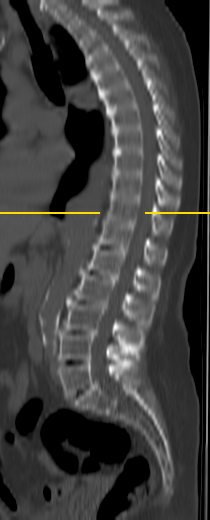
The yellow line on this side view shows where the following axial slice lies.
Level: T11.
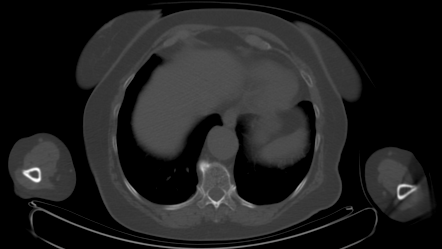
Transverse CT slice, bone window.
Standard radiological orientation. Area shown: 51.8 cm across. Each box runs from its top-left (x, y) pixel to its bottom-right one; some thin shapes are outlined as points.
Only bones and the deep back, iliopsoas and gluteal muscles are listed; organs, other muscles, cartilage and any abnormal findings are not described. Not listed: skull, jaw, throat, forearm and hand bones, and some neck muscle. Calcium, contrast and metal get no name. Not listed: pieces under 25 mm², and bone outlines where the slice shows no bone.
T11 at (197, 163) to (235, 209). Left humerus: (397, 184) to (415, 198). The right humerus is at (23, 167) to (41, 182). The left paraspinal muscles are at (220, 208) to (266, 223). The right paraspinal muscles are at (164, 207) to (212, 225). Right ribs: (124, 75) to (133, 88) and (114, 104) to (119, 116) and (112, 136) to (116, 152) and (124, 179) to (138, 198) and (164, 187) to (202, 209). Left ribs at (301, 73) to (312, 86) and (314, 104) to (318, 117) and (315, 134) to (319, 149) and (292, 177) to (307, 196) and (231, 187) to (256, 207).